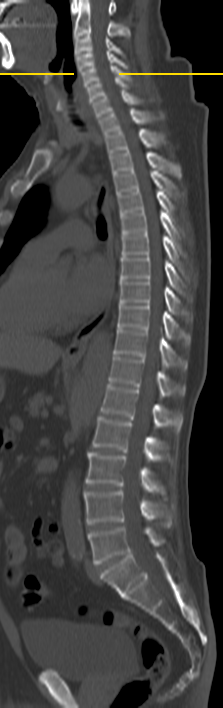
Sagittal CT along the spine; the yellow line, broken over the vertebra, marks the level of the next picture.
The slice is at C5.
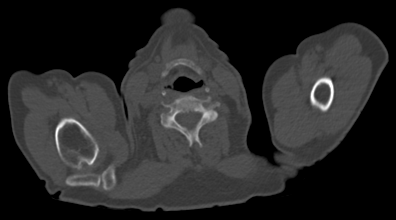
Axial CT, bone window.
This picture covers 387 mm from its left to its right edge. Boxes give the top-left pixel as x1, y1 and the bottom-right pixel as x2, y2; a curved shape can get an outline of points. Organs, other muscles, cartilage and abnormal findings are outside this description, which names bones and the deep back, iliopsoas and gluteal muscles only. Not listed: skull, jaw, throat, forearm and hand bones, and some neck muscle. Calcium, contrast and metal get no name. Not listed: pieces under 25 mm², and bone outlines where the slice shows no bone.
Structures:
- C5 vertebra: x1=160 y1=97 x2=219 y2=146
- Right clavicle: x1=101 y1=166 x2=115 y2=189
- Left humerus: x1=310 y1=76 x2=333 y2=112
- Right humerus: x1=55 y1=117 x2=99 y2=171
- Right scapula: x1=66 y1=164 x2=101 y2=186